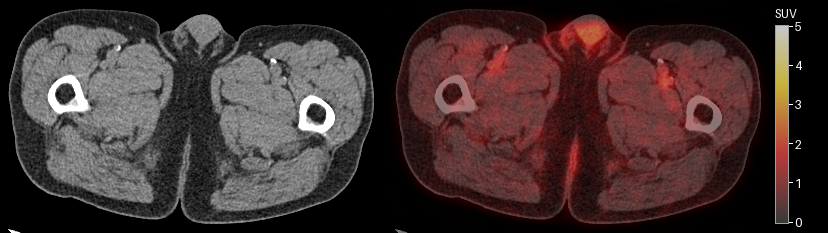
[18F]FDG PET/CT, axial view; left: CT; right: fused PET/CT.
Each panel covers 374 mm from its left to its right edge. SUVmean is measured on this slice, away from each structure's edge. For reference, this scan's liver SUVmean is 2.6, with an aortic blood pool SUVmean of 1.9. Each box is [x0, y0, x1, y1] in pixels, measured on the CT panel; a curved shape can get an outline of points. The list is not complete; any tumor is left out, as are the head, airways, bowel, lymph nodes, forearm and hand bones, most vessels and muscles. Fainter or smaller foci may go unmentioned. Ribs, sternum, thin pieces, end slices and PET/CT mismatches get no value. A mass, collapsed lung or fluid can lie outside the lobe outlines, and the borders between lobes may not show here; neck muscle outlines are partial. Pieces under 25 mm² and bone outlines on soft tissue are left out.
Level of the upper thighs, below the pelvic bones.
[{"structure": "left gluteus maximus", "location": "[219, 148, 325, 207]", "uptake": "SUVmean 0.5"}, {"structure": "right gluteus maximus", "location": "[49, 130, 147, 198]", "uptake": "SUVmean 0.6"}, {"structure": "left femur", "location": "[298, 95, 334, 132]", "uptake": "SUVmean 0.6"}, {"structure": "right femur", "location": "[48, 75, 89, 113]", "uptake": "SUVmean 0.6"}]